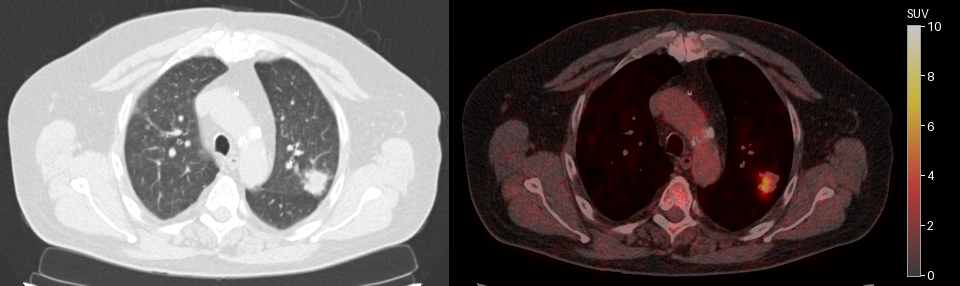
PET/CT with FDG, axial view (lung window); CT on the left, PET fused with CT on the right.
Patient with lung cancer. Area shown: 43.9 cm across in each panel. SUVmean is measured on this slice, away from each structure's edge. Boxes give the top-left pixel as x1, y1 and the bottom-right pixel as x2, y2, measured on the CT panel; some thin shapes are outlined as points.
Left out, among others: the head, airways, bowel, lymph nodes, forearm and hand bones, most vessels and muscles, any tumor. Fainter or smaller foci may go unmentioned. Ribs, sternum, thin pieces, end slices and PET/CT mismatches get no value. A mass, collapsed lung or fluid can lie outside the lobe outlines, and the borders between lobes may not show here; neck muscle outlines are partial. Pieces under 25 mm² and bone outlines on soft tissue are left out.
Thoracic level.
[{"structure": "left lower lobe", "location": "x1=245 y1=185 x2=320 y2=230", "uptake": "SUVmean 0.5"}, {"structure": "left upper lobe", "location": "x1=255 y1=59 x2=338 y2=201", "uptake": "SUVmean 0.6"}, {"structure": "right upper lobe", "location": "x1=124 y1=57 x2=227 y2=219", "uptake": "SUVmean 0.6"}, {"structure": "aorta", "location": "x1=211 y1=94 x2=267 y2=185", "uptake": "SUVmean 1.7"}, {"structure": "left deep back muscles", "location": "x1=225 y1=229 x2=260 y2=253", "uptake": "SUVmean 1.1"}, {"structure": "right deep back muscles", "location": "x1=181 y1=225 x2=215 y2=247", "uptake": "SUVmean 0.8"}, {"structure": "left scapula", "location": "outline 371,187 378,189 379,195 365,200 359,211 341,226 323,232 314,241 311,239 323,230 333,228 351,216 357,210 364,193"}, {"structure": "right scapula", "location": "outline 78,178 84,178 87,181 94,205 117,228 131,234 134,240 130,241 123,232 109,224 95,210 88,196 72,186 72,181"}, {"structure": "sternum", "location": "x1=211 y1=28 x2=251 y2=62"}, {"structure": "vertebra", "location": "x1=201 y1=177 x2=247 y2=239", "uptake": "SUVmean 2.5"}, {"structure": "right ribs", "location": "x1=158 y1=56 x2=186 y2=75 and x1=119 y1=96 x2=130 y2=130 and x1=113 y1=156 x2=123 y2=179 and x1=124 y1=196 x2=141 y2=219 and x1=164 y1=221 x2=189 y2=232"}, {"structure": "left ribs", "location": "x1=335 y1=103 x2=346 y2=144 and x1=330 y1=176 x2=343 y2=205 and x1=240 y1=204 x2=246 y2=212 and x1=287 y1=222 x2=318 y2=239"}]
Focal uptake in the left lung field, in or next to the left upper lobe, at x1=306 y1=175 x2=319 y2=196: peak SUV 5.7 in this picture.